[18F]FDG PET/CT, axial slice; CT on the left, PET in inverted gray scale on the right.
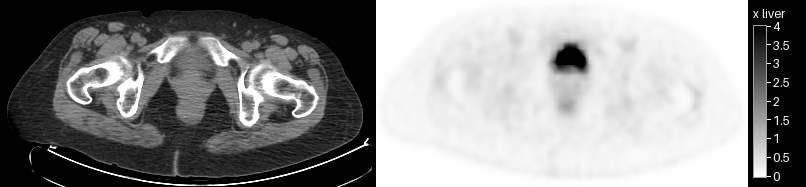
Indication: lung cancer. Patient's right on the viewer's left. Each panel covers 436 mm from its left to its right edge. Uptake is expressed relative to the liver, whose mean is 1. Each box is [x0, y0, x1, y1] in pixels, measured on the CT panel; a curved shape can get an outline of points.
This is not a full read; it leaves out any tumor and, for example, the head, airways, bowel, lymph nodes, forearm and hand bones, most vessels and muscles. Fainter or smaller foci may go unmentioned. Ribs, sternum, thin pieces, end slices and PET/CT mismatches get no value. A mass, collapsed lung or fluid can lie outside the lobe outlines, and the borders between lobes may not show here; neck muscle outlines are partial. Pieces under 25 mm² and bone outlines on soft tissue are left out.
The slice passes through the pelvis.
Structures:
Urinary bladder: [177, 46, 211, 71]; peak over 4 x liver, where the scale ends
Left femoral artery: [252, 41, 259, 48]
Right femoral artery: [131, 33, 139, 41]
Left femoral vein: [241, 41, 252, 51]
Right femoral vein: [138, 38, 145, 44]
Left gluteus maximus: [208, 120, 313, 154]; mean uptake 0.2 times the liver's
Right gluteus maximus: [55, 98, 160, 146]; mean uptake 0.2 times the liver's
Left iliopsoas: [265, 45, 292, 73]; mean uptake 0.3 times the liver's
Right iliopsoas: [102, 34, 126, 52]; mean uptake 0.3 times the liver's
Left ischium: [238, 69, 263, 126]; mean uptake 0.5 times the liver's
Left pubic bone: [202, 38, 236, 65]
Right ischium: [117, 71, 142, 116]; mean uptake 0.6 times the liver's
Right pubic bone: [152, 37, 185, 63]
Left femur: [249, 63, 317, 116]; mean uptake 0.3 times the liver's
Right femur: [67, 56, 130, 103]; mean uptake 0.4 times the liver's